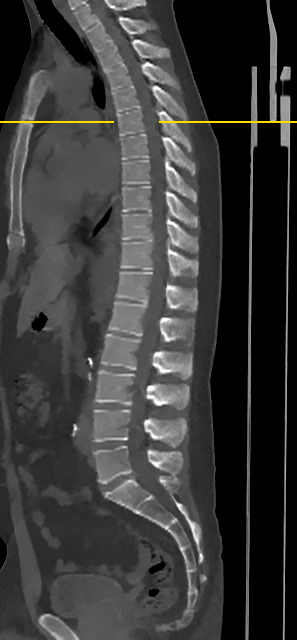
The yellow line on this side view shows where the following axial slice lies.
The line runs through the body of T6.
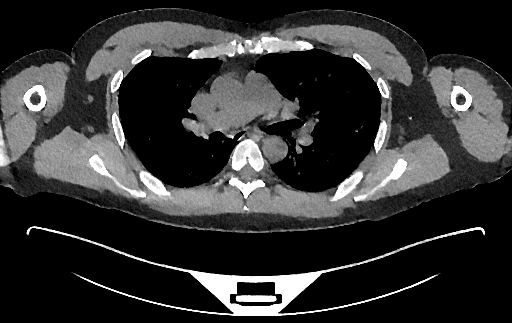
CT, axial slice, soft-tissue window.
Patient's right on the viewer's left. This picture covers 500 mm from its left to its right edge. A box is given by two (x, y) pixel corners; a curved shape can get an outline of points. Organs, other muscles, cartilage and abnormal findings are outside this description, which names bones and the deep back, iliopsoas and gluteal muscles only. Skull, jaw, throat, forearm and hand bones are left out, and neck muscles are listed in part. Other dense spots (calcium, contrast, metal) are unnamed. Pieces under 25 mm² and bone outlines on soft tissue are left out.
T6: (232, 140)-(263, 171) and (229, 179)-(264, 198). Left rib 3: (354, 54)-(370, 68). Left rib 4 at (377, 78)-(388, 97). The left rib 5 is at (374, 121)-(385, 151). Left rib 6 at outline (360, 172) (359, 180) (351, 190) (344, 196) (331, 200) (343, 181). Right rib 2 at (188, 51)-(196, 57). The right rib 3 is at (132, 51)-(150, 63). Right rib 4: (111, 71)-(122, 91). Right rib 5: (112, 115)-(123, 148). Right rib 6: (141, 172)-(170, 194). The sternum is at (232, 38)-(268, 53). Left humerus: (451, 86)-(472, 110). Right humerus at (23, 85)-(45, 110). Left scapula: outline (399, 160) (406, 162) (406, 168) (397, 179) (385, 182) (368, 194) (366, 198) (356, 199) (358, 195) (366, 194) (386, 180). Right scapula: outline (93, 156) (97, 156) (102, 160) (106, 171) (116, 182) (119, 182) (121, 185) (132, 189) (133, 191) (143, 192) (143, 196) (135, 196) (125, 188) (121, 187) (119, 184) (116, 184) (108, 176) (98, 173) (90, 165) (90, 159). Left paraspinal muscles at (251, 189)-(293, 211). Right paraspinal muscles: (206, 188)-(240, 208).